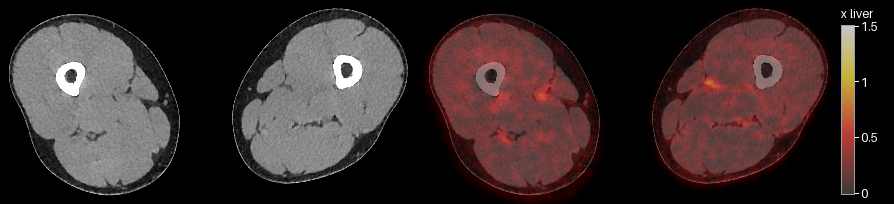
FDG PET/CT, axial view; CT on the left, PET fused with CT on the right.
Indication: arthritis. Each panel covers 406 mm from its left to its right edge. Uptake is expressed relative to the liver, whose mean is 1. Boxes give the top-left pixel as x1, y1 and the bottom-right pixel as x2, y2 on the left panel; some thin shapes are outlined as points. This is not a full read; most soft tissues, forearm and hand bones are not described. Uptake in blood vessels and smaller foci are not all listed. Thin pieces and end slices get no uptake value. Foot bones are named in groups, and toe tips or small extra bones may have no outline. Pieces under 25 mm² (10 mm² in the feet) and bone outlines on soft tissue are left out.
Thigh level.
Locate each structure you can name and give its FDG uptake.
Left femur, x1=333 y1=54 x2=363 y2=87, mean uptake 0.1 times the liver's. Right femur x1=55 y1=60 x2=85 y2=94: mean uptake 0.1 times the liver's.